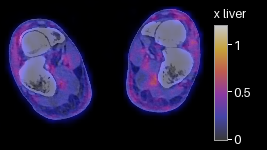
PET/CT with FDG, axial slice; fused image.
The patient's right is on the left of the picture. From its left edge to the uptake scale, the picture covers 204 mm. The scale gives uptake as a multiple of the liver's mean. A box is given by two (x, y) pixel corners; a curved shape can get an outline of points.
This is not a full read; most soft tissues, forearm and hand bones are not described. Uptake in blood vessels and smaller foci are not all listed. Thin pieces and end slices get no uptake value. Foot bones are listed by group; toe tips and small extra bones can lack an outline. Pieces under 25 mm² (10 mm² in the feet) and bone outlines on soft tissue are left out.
The slice passes through the ankles or feet.
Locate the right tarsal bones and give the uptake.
At (19, 27)-(63, 95); mean uptake 0.1 times the liver's.
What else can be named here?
Left tarsal bones: (142, 19)-(192, 86); mean uptake 0.1 times the liver's